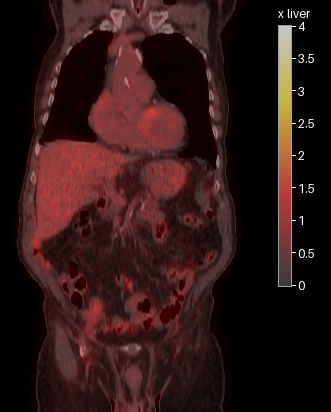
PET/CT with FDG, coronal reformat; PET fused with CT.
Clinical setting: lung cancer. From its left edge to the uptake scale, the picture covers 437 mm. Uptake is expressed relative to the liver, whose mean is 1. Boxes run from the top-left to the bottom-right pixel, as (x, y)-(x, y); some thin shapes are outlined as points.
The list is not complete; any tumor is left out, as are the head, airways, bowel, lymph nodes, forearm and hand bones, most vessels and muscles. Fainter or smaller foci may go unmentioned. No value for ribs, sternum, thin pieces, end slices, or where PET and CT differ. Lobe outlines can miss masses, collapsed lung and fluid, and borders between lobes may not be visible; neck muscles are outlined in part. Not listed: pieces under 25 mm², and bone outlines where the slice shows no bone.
The plane lies in the middle of the trunk.
Liver, (36, 140)-(138, 239), here 1.0 times the whole liver's mean. Left lower lobe at (180, 150)-(215, 164). Right middle lobe, (42, 84)-(98, 139), mean uptake 0.2 times the liver's. Left upper lobe (143, 34)-(215, 152): mean uptake 0.2 times the liver's. Right upper lobe, (57, 31)-(112, 90), mean uptake 0.2 times the liver's. Pancreas (102, 200)-(119, 217) and (146, 200)-(158, 208): mean uptake 0.6 times the liver's. Stomach (142, 159)-(185, 199): mean uptake 0.8 times the liver's. The myocardium is at outline (153, 103) (172, 103) (183, 115) (186, 122) (186, 136) (180, 149) (161, 152) (160, 149) (149, 149) (143, 143) (135, 122) (137, 119) (143, 118) (145, 106) (152, 106), mean uptake 0.9 times the liver's. The right atrium is at (89, 94)-(127, 146), mean uptake 0.8 times the liver's. The left ventricle is at (146, 109)-(179, 146) and (139, 112)-(142, 118), mean uptake 0.8 times the liver's. The right ventricle is at (125, 122)-(148, 152), mean uptake 0.8 times the liver's. The aorta is at (111, 47)-(140, 111), mean uptake 0.8 times the liver's. Right femoral artery at (81, 340)-(85, 355). Portal and splenic vein: (104, 181)-(125, 205) and (96, 181)-(99, 183). Pulmonary artery (131, 75)-(153, 102): mean uptake 0.7 times the liver's. The right pubic bone near the pubic tubercle is at (124, 346)-(126, 349). Left clavicle (149, 12)-(167, 30): mean uptake 0.5 times the liver's. Right clavicle, (111, 9)-(124, 27), mean uptake 0.6 times the liver's. The right ribs are at (85, 31)-(90, 36) and (67, 47)-(71, 52) and (56, 62)-(60, 71) and (51, 78)-(56, 86) and (48, 94)-(52, 105) and (43, 112)-(47, 124) and (36, 144)-(38, 155) and (31, 172)-(35, 183). The left ribs are at (187, 37)-(190, 43) and (201, 53)-(205, 58) and (206, 72)-(210, 80) and (209, 91)-(213, 99) and (209, 106)-(213, 118) and (212, 128)-(217, 139) and (217, 156)-(219, 168) and (215, 181)-(219, 193).